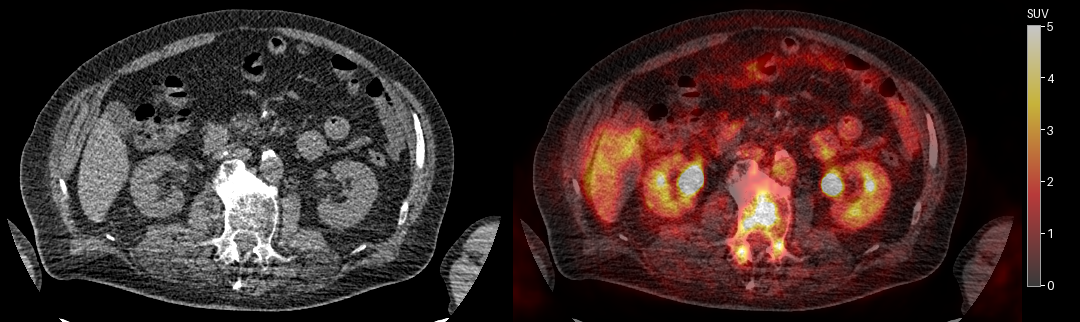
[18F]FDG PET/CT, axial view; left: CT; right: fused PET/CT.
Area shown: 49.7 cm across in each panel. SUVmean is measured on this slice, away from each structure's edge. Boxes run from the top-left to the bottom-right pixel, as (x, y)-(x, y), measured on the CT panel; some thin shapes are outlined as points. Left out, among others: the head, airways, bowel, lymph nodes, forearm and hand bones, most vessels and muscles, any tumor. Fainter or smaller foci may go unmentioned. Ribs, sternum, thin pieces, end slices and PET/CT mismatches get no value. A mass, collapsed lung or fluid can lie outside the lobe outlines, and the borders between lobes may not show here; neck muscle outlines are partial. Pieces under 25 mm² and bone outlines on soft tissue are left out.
Abdomen.
Gallbladder, (105, 103)-(131, 133), SUVmean 1.1. Left kidney (318, 160)-(377, 227): SUVmean 2.7. The right kidney is at (130, 155)-(185, 216), SUVmean 2.9. Liver (78, 112)-(129, 222): SUVmean 2.1. Pancreas at (233, 118)-(249, 130). Aorta (259, 151)-(283, 180): SUVmean 2.3. Inferior vena cava: (241, 154)-(248, 157). Left deep back muscles, (249, 254)-(328, 293), SUVmean 0.7. The right deep back muscles are at (142, 246)-(229, 284), SUVmean 0.6. Left psoas (282, 195)-(298, 239): SUVmean 0.5. The right psoas is at (189, 188)-(214, 231), SUVmean 1.0. Vertebrae (parts of two levels) (200, 165)-(290, 267) and (227, 251)-(236, 261) and (234, 282)-(239, 288): SUVmean 2.2 away from the focus. The right rib is at (59, 180)-(64, 190). Left ribs: (416, 141)-(423, 164) and (399, 201)-(408, 224) and (353, 245)-(365, 251).
Increased uptake in or close to the left kidney lies at (308, 173)-(329, 195) and (352, 175)-(361, 191); highest among them: peak above SUV 5, the top of the scale. On PET there is increased uptake at (143, 175)-(151, 186) and (165, 165)-(190, 195), in or next to the right kidney (highest among them: peak above SUV 5, the top of the scale).
A focus of increased uptake lies in the spine, at (230, 193)-(263, 230); peak above SUV 5, the top of the scale.